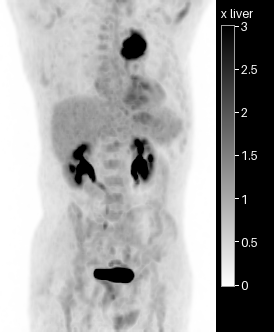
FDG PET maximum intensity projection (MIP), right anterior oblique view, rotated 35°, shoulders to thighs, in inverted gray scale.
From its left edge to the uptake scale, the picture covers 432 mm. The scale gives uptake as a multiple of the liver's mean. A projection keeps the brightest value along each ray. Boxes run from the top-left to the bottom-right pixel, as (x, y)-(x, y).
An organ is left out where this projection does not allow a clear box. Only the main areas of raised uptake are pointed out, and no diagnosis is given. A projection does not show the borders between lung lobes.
From top to bottom:
Heart: (93, 64)-(166, 111); peak uptake 2.0 times the liver's mean
Left kidney: (123, 136)-(158, 190); peak over 3 x liver, where the scale ends
Right kidney: (59, 139)-(97, 195); peak over 3 x liver, where the scale ends
Urinary bladder: (91, 266)-(136, 285); peak over 3 x liver, where the scale ends
Increased uptake over the aorta covers (119, 29)-(147, 67) (peak over 3 x liver, where the scale ends). A focus of increased uptake lies in the left arm or shoulder, at (177, 9)-(186, 17); peak uptake 1.7 times the liver's mean.